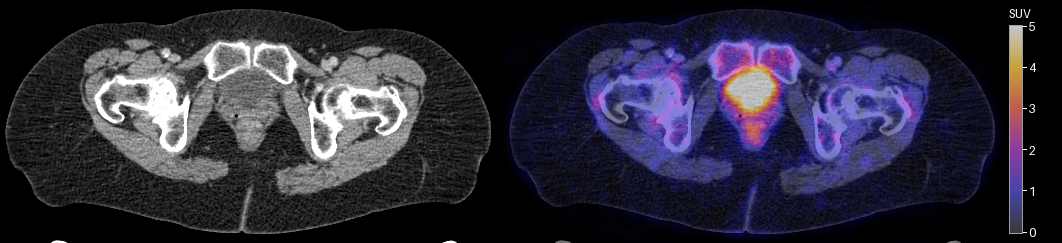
FDG PET/CT, axial slice; left: CT; right: fused PET/CT.
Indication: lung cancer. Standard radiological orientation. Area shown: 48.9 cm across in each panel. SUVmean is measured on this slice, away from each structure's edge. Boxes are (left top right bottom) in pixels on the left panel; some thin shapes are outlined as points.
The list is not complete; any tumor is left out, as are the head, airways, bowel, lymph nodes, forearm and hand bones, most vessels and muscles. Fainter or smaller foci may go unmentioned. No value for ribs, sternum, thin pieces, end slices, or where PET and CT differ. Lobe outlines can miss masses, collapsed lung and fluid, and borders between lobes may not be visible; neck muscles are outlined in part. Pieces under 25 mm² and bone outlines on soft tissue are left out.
Pelvic level.
| Structure | Location | Uptake |
|---|---|---|
| urinary bladder | (220 70 275 98) | peak above SUV 5, the top of the scale |
| left femoral artery | (329 56 337 65) | - |
| right femoral artery | (161 49 170 57) | - |
| left femoral vein | (321 61 330 68) | - |
| left gluteus maximus | (280 136 400 194) | SUVmean 0.5 |
| right gluteus maximus | outline 104,124 143,136 166,155 220,164 223,174 207,180 175,179 158,174 118,149 101,131 | SUVmean 0.6 |
| left iliopsoas | (338 56 373 83) | SUVmean 0.7 |
| right iliopsoas | (132 52 160 71) | SUVmean 1.0 |
| left pubic bone | (254 44 296 83) | SUVmean 1.7 |
| left acetabulum and ischium | (309 101 342 158) | SUVmean 1.1 |
| right pubic bone | (204 43 248 80) | SUVmean 1.8 |
| right acetabulum and ischium | (154 96 188 152) | SUVmean 1.2 |
| left femur | (323 85 406 135) | SUVmean 0.8 |
| right femur | (94 76 176 122) | SUVmean 0.8 |